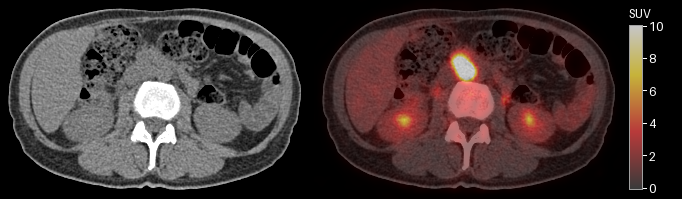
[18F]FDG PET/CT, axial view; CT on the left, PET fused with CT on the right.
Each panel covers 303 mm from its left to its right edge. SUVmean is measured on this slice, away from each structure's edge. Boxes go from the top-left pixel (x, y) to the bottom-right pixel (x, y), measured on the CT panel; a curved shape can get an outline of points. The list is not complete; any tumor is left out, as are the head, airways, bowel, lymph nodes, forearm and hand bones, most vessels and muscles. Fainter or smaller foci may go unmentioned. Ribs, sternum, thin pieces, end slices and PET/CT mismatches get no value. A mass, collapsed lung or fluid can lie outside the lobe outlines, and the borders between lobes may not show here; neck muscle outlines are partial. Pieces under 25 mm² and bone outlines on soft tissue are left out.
Abdominal level.
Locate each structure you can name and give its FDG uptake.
The left kidney is at (194, 105) to (241, 141), mean SUV 3.0, above the liver. Right kidney, (63, 108) to (113, 139), mean SUV 3.2, well above the liver. Liver at (31, 27) to (93, 132). The aorta is at (156, 65) to (172, 81). IVC: (125, 65) to (147, 84). Left paraspinal muscles (160, 139) to (219, 176): mean SUV 0.8. Right paraspinal muscles, (83, 139) to (145, 176), mean SUV 0.7. The left psoas muscle is at (180, 96) to (190, 127). Right psoas muscle: (119, 91) to (132, 126). The vertebrae (parts of two levels) are at (134, 82) to (179, 118) and (131, 122) to (144, 139) and (166, 123) to (175, 142) and outline (143, 130) (150, 136) (150, 141) (153, 143) (165, 131) (168, 137) (168, 141) (158, 143) (152, 169) (148, 167) (151, 155) (149, 145) (147, 142) (137, 139).
On PET there is increased uptake at (210, 112) to (221, 126), in or next to the left kidney (SUV up to 7.1 here). Increased uptake in or close to the right kidney lies at (82, 113) to (97, 127); SUV up to 7.3 here.
There is increased uptake at (136, 52) to (163, 83) (peak above the display maximum of SUV 10).